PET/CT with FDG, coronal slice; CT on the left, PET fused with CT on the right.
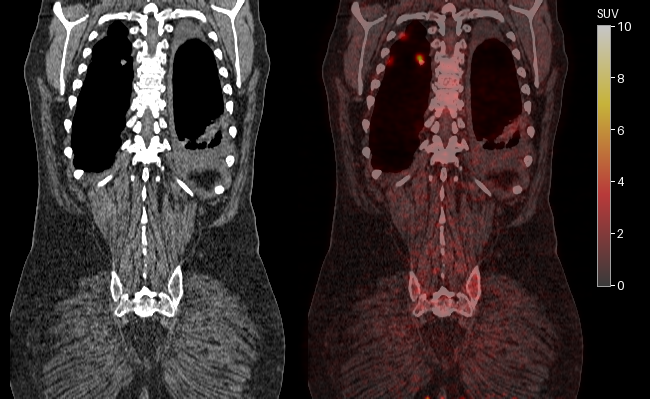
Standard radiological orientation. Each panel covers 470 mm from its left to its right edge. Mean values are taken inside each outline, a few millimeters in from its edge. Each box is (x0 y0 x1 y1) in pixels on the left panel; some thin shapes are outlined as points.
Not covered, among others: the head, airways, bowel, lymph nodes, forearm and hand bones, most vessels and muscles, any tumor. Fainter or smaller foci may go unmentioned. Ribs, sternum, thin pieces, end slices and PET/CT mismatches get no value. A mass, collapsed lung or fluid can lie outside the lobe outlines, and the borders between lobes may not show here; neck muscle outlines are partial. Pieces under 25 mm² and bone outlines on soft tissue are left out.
The plane lies in the back part of the trunk.
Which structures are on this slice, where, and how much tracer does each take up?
The left lower lobe is at (173 41 222 139) and (186 142 204 147) and (208 133 218 145), SUVmean 0.6. Right lower lobe (72 56 132 168): SUVmean 0.5. Right upper lobe, (93 22 130 59), SUVmean 0.6. Left deep back muscles, (147 169 193 289) and (155 0 172 8), SUVmean 1.1. The right deep back muscles are at (92 159 141 293) and (127 0 144 10), SUVmean 1.0. Left gluteus maximus (164 275 247 398): SUVmean 0.8. Right gluteus maximus (49 273 126 398): SUVmean 0.8. The left ilium is at (167 266 181 308), SUVmean 2.5. Right ilium (110 272 121 299): SUVmean 2.0. Sacrum (115 287 174 317): SUVmean 1.7. The left scapula is at outline 237,0 243,0 233,19 239,67 239,85 237,85 235,41 231,21 220,10 214,10 211,6 208,6 213,4 215,7 231,9, SUVmean 0.8. Right scapula, outline 56,2 58,2 61,12 67,21 77,21 89,15 87,20 79,21 73,25 68,34 62,71 62,93 60,73 67,32 54,12, SUVmean 0.9. Vertebrae (parts of 15 levels) (144 4 156 12) and (154 9 171 21) and (130 11 146 25) and (140 22 146 35) and (158 22 163 35) and (142 41 146 55) and (156 43 161 57) and (140 58 162 72) and (138 75 161 89) and (136 90 160 104) and (138 105 144 117) and (150 105 158 117) and (133 122 140 132) and (154 122 159 132) and (127 137 163 164) and (133 157 135 164) and (156 157 160 166) and (142 167 148 179) and (156 176 158 181) and (142 185 144 199) and (141 206 146 222) and (142 227 146 244) and (143 249 144 254): SUVmean 1.8. Right ribs at (98 13 129 23) and (130 26 138 33) and (89 32 96 40) and (133 39 141 48) and (84 49 90 57) and (136 52 140 63) and (79 64 85 74) and (137 69 138 76) and (73 81 81 89) and (134 84 137 91) and (68 96 75 110) and (131 99 136 110) and (127 116 134 126) and (65 120 71 132) and (121 140 129 149) and (65 148 71 156) and (74 169 82 177) and (100 178 107 183). The left ribs are at (172 9 204 21) and (164 24 171 31) and (208 32 215 40) and (162 39 167 48) and (215 49 221 59) and (161 54 165 63) and (219 67 226 76) and (224 84 230 95) and (160 99 164 110) and (226 101 231 113) and (159 118 165 128) and (229 127 234 138) and (163 140 169 149) and (226 155 232 166) and (180 182 190 192) and (215 185 222 192).
Focal uptake in the right lung field, in or next to the right lower lobe, at (117 54 125 63): peak SUV 7.6 in this picture. Focal uptake in the right lung field, in or next to the right lower lobe, at (89 58 93 63): peak SUV 3.8 in this picture. A focus of increased uptake lies in the right lung field, in or next to the right upper lobe, at (103 34 107 38); peak SUV 3.7 in this picture.